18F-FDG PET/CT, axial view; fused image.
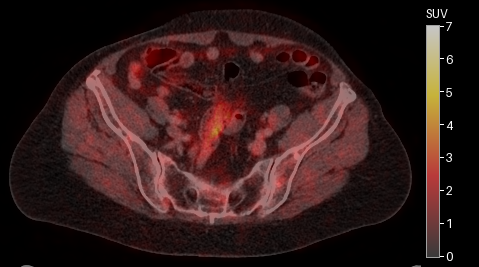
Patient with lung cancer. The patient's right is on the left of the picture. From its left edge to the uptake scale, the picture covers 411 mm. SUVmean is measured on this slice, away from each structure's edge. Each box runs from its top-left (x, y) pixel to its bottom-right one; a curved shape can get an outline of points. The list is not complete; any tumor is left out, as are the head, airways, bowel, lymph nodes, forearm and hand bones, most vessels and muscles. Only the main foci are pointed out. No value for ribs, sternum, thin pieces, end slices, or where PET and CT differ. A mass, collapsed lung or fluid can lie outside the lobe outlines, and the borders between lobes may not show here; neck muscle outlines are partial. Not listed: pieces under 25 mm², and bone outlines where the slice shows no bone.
The slice passes through the pelvis.
Outlined structures:
- Left iliac artery: (264, 127) to (272, 135)
- Right iliac artery: (167, 115) to (180, 123)
- Left iliac vein: (252, 139) to (266, 152)
- Right iliac vein: (166, 124) to (179, 137)
- Right deep back muscles: (180, 212) to (199, 218)
- Left gluteus maximus: outline (340, 172) (345, 172) (348, 178) (339, 191) (296, 214) (275, 217) (295, 193); SUVmean about 0.9
- Right gluteus maximus: outline (70, 158) (85, 159) (125, 179) (149, 211) (136, 211) (90, 185) (69, 168); SUVmean about 0.9
- Left gluteus medius: outline (357, 109) (363, 110) (366, 118) (363, 154) (345, 165) (318, 172) (300, 185) (293, 185) (304, 161) (317, 150) (337, 141) (346, 131) (350, 115); SUVmean about 1.0
- Right gluteus medius: (63, 95) to (131, 174); SUVmean about 1.0
- Left gluteus minimus: outline (347, 109) (349, 109) (348, 118) (339, 135) (326, 145) (314, 149) (318, 142) (334, 131)
- Right gluteus minimus: outline (86, 90) (94, 96) (100, 114) (120, 141) (113, 140) (93, 123) (84, 95); SUVmean about 0.9
- Left iliopsoas: (267, 90) to (339, 146); SUVmean about 1.0
- Right iliopsoas: (106, 82) to (166, 137); SUVmean about 0.9
- Left ilium: outline (341, 82) (345, 82) (356, 97) (346, 104) (333, 131) (306, 150) (292, 176) (285, 200) (268, 214) (261, 215) (273, 161) (323, 125) (337, 105); SUVmean about 1.2
- Right ilium: outline (93, 70) (99, 72) (97, 77) (115, 114) (145, 142) (150, 152) (156, 153) (163, 211) (150, 205) (140, 191) (129, 147) (110, 128) (95, 93) (87, 86) (87, 78); SUVmean about 1.0
- Sacrum: (158, 155) to (271, 223); SUVmean about 0.9